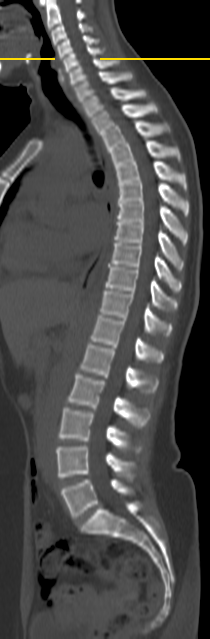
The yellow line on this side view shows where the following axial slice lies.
The slice is at C5.
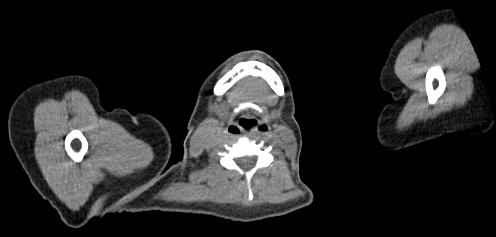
Axial CT, soft-tissue window.
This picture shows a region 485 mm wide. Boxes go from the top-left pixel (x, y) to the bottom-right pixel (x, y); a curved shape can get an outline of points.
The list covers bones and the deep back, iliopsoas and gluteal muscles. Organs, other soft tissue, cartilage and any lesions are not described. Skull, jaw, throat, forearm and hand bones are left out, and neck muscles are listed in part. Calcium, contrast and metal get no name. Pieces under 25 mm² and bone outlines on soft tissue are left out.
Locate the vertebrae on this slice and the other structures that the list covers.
Labeled structures:
- C5: (219, 142) to (272, 172)
- Part of C6: (247, 170) to (254, 178)
- Left humerus: (426, 64) to (445, 103)
- Right humerus: (65, 129) to (87, 160)
- Left paraspinal muscles (part): (256, 177) to (271, 193)
- Right paraspinal muscles (part): (218, 179) to (238, 195)